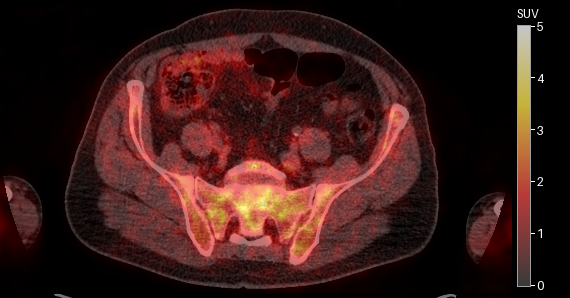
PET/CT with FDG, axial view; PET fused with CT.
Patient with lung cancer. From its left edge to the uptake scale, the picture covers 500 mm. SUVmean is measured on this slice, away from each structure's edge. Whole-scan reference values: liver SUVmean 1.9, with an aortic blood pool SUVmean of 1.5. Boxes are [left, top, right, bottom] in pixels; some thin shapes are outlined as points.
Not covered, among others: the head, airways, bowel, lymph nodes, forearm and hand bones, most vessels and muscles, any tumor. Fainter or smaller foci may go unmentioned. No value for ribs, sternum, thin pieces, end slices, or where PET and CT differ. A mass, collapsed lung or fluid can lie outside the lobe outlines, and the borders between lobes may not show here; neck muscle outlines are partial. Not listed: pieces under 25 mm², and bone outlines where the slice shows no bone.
The slice passes through the pelvis.
Anatomy and uptake:
Left iliac artery: [292, 126, 300, 135]
Right iliac artery: [211, 123, 219, 132]
Left iliac vein: [281, 151, 300, 169]; mean SUV 1.5, below the liver
Right iliac vein: [214, 136, 223, 150]
Left paraspinal muscles: [258, 247, 283, 261]; mean SUV 0.8
Right paraspinal muscles: [217, 240, 245, 258]; mean SUV 0.8
Left gluteus maximus: [312, 214, 387, 264]; mean SUV 0.6
Right gluteus maximus: [98, 191, 194, 262]; mean SUV 0.6
Left gluteus medius: outline 406,128 413,133 417,148 417,169 407,189 391,201 372,205 342,226 334,229 324,226 329,211 341,197 385,169; mean SUV 0.8
Right gluteus medius: outline 109,110 116,116 117,133 126,152 179,200 180,209 176,215 161,212 136,193 115,187 101,176 97,165 98,128 101,117; mean SUV 0.8
Right gluteus minimus: [120, 97, 137, 153]
Left iliacus muscle: outline 385,119 384,144 367,169 331,181 318,176 318,171 330,166 338,157 364,160 371,152; mean SUV 1.1
Left psoas muscle: [297, 128, 330, 159]; mean SUV 0.9
Right iliacus muscle: outline 144,108 150,117 154,150 160,153 166,146 177,146 193,165 191,172 169,169 149,155 141,129; mean SUV 0.9
Right psoas muscle: [181, 123, 213, 153]; mean SUV 1.2
Left iliac bone: outline 394,103 404,106 408,118 387,155 373,172 334,197 323,216 316,244 303,261 292,264 289,248 298,228 311,215 315,188 320,183 339,183 359,176 374,164 385,144 389,113; mean SUV 2.2
Right iliac bone: outline 131,80 140,80 143,85 140,108 143,147 167,170 193,177 194,201 213,236 210,255 203,255 189,236 183,206 174,186 141,156 135,145 129,125 131,97 127,92 127,82; mean SUV 2.0
Sacrum: [194, 177, 314, 246]; mean SUV 2.6
Vertebra: [229, 160, 283, 178]